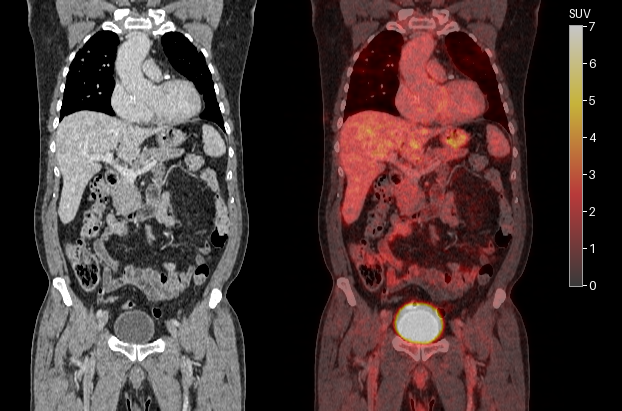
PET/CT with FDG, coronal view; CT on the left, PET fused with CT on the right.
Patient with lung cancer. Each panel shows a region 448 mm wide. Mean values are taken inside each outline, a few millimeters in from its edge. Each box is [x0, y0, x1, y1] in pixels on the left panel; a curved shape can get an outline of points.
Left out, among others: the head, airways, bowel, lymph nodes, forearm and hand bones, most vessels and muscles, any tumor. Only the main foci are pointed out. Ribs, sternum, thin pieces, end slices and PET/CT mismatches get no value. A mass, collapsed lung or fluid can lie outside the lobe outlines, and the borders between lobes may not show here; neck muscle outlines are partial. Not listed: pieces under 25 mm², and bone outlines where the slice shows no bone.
The plane lies in the middle of the trunk.
Urinary bladder [114, 312, 153, 342]: peak above SUV 7, the top of the scale. Liver [56, 111, 163, 222]: SUVmean 2.6. Left lower lobe at [212, 116, 224, 130]. The right lower lobe is at [87, 109, 113, 115]. The right middle lobe is at [60, 79, 114, 117], SUVmean 0.7. The left upper lobe is at outline 168,32 182,34 202,54 210,73 214,98 218,105 220,115 217,117 212,119 201,117 205,110 205,101 202,94 199,93 197,86 191,80 188,80 184,74 180,74 171,65 168,56 164,53 161,39, SUVmean 0.8. Right upper lobe, [67, 30, 118, 80], SUVmean 0.9. Pancreas, [110, 175, 137, 211] and [131, 146, 184, 170], SUVmean 2.0. The spleen is at [202, 126, 225, 157], SUVmean 1.8. Stomach, [156, 128, 184, 147], SUVmean 3.1. The myocardium is at outline 166,79 185,79 195,86 200,96 200,110 196,115 182,123 161,123 152,119 148,105 154,107 159,113 168,118 184,116 195,106 193,94 182,83 175,83 160,91 156,86, SUVmean 1.7. The right atrium is at [110, 84, 146, 123], SUVmean 2.1. The left ventricle is at [148, 84, 194, 117], SUVmean 2.1. The right ventricle is at [143, 111, 151, 121]. Aorta, [116, 34, 151, 98] and [145, 225, 151, 241], SUVmean 2.0. Left external iliac artery: [171, 319, 179, 326]. The right iliac artery is at [96, 310, 100, 316]. Left external iliac or femoral vein, [166, 321, 177, 341], SUVmean 1.3. Right iliac or femoral vein [98, 312, 107, 329]: SUVmean 1.3. Portal and splenic vein outline 105,152 112,152 113,159 119,165 131,171 141,169 149,161 156,160 156,162 145,172 136,175 135,179 128,179 125,175 119,174 113,165 105,160 94,160 87,157 90,154 104,154: SUVmean 2.0. Pulmonary artery, [142, 60, 159, 78], SUVmean 2.0. Right gluteus minimus: [56, 295, 63, 316]. Left iliopsoas [180, 297, 209, 357]: SUVmean 0.9. Right iliopsoas, [68, 297, 95, 357], SUVmean 0.9. The left pubic bone is at [138, 338, 163, 361], SUVmean 1.4. Left ilium, [209, 289, 220, 307], SUVmean 1.1. Right pubic bone, [108, 336, 135, 359], SUVmean 1.6. Right ilium, [53, 278, 71, 305], SUVmean 1.1. Left clavicle [149, 9, 163, 23]: SUVmean 1.5. Right clavicle, [114, 9, 128, 20], SUVmean 1.0. Sternum at [123, 17, 151, 29]. Right ribs at [103, 23, 115, 31] and [84, 36, 89, 42] and [70, 53, 74, 61] and [63, 68, 67, 76] and [60, 84, 63, 91] and [56, 101, 61, 110] and [54, 118, 57, 128] and [51, 141, 53, 151] and [54, 167, 58, 175]. Left ribs at [164, 23, 173, 31] and [185, 34, 191, 40] and [201, 49, 206, 57] and [208, 64, 212, 72] and [213, 84, 217, 93] and [219, 103, 223, 112] and [224, 124, 229, 134] and [229, 148, 233, 157] and [227, 171, 231, 177].
On PET there is increased uptake at [111, 304, 157, 342], in or next to the urinary bladder (peak above SUV 7, the top of the scale).